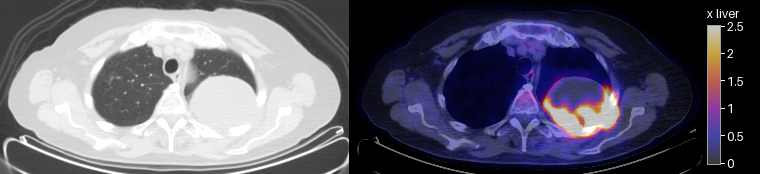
[18F]FDG PET/CT, axial slice (lung window); left: CT; right: fused PET/CT.
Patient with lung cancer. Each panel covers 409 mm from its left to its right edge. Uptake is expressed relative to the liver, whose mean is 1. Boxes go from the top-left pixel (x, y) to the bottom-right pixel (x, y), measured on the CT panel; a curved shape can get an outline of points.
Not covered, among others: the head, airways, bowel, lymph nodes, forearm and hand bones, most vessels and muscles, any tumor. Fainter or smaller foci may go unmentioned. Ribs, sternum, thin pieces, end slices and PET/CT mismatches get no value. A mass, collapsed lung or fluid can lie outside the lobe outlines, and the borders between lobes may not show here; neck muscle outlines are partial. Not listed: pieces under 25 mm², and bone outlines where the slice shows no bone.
The slice passes through the chest.
| Structure | Location | Uptake |
|---|---|---|
| upper lobe of the left lung | (184, 49) to (256, 100) | about 0.3 x liver |
| upper lobe of the right lung | (91, 43) to (171, 126) | about 0.2 x liver |
| left paraspinal muscles | (175, 132) to (198, 148) | about 0.4 x liver |
| right paraspinal muscles | (145, 129) to (167, 146) | about 0.2 x liver |
| left scapula | outline (281, 107) (290, 108) (290, 112) (279, 118) (274, 129) (266, 135) (253, 140) (247, 146) (246, 151) (240, 153) (232, 151) (270, 130) (276, 123) (278, 110) | - |
| right scapula | outline (64, 103) (68, 105) (74, 122) (83, 125) (97, 137) (110, 136) (122, 141) (123, 145) (109, 142) (98, 149) (94, 147) (95, 141) (91, 136) (82, 128) (71, 124) (66, 112) (56, 110) (57, 105) | - |
| sternum | (152, 22) to (200, 40) | - |
| vertebrae (parts of two levels) | (158, 88) to (185, 113) and (157, 119) to (166, 124) and (175, 119) to (185, 126) and (157, 122) to (184, 151) and (186, 128) to (197, 136) and (144, 129) to (152, 135) | about 0.7 x liver |
| right ribs | (121, 39) to (136, 49) and (91, 59) to (103, 77) and (86, 95) to (91, 107) and (132, 114) to (156, 134) and (99, 122) to (113, 131) | - |
| left ribs | (214, 40) to (224, 46) and (243, 55) to (253, 69) and (257, 92) to (264, 106) and outline (186, 114) (191, 119) (212, 131) (215, 135) (208, 136) (200, 134) (187, 120) and (226, 126) to (248, 135) | - |
An area of increased uptake lies in the chest, left of the midline, next to a left rib, covering (189, 86) to (266, 137); peak above the display maximum of 2.5 x liver.